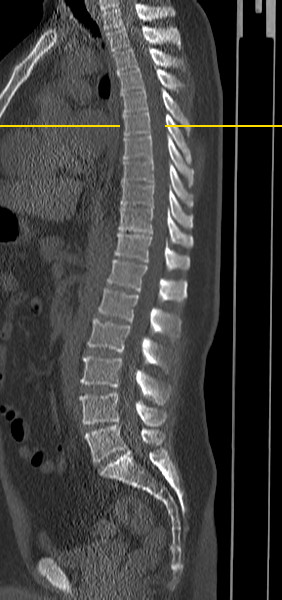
Sagittal CT along the spine; the yellow line, broken over the vertebra, marks the level of the next picture.
Level: T6.
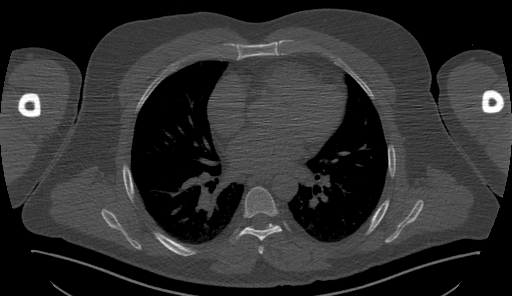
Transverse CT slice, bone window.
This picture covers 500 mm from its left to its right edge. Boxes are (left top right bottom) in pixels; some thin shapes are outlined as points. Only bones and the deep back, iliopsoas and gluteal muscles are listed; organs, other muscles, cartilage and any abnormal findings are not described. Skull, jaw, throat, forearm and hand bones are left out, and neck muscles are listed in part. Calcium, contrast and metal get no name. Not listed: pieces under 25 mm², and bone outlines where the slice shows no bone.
[{"structure": "part of T5", "location": "(258 247 262 253)"}, {"structure": "T6 vertebra", "location": "(243 187 277 217) and (240 224 280 240)"}, {"structure": "left 4th rib", "location": "(337 59 371 95)"}, {"structure": "left 5th rib", "location": "(388 144 394 175)"}, {"structure": "left 6th rib", "location": "(368 197 388 233)"}, {"structure": "right 4th rib", "location": "(137 73 168 107)"}, {"structure": "right 5th rib", "location": "(123 164 133 200)"}, {"structure": "right 6th rib", "location": "outline 154,231 162,234 175,244 194,252 190,255 181,255 167,249 155,237"}, {"structure": "sternum", "location": "(236 42 277 59)"}, {"structure": "left humerus", "location": "(481 90 504 113)"}, {"structure": "right humerus", "location": "(17 93 41 117)"}, {"structure": "left scapula", "location": "outline 418,200 423,203 418,215 405,225 394,239 387,242 386,239 396,230"}, {"structure": "right scapula", "location": "outline 103,209 114,214 123,229 140,245 140,248 133,246 118,229 111,227 105,221 101,214"}, {"structure": "left deep back muscles", "location": "(268 234 305 263)"}, {"structure": "right deep back muscles", "location": "(218 236 256 264)"}]